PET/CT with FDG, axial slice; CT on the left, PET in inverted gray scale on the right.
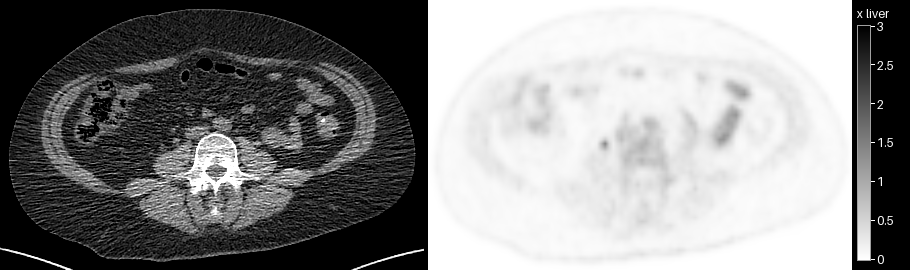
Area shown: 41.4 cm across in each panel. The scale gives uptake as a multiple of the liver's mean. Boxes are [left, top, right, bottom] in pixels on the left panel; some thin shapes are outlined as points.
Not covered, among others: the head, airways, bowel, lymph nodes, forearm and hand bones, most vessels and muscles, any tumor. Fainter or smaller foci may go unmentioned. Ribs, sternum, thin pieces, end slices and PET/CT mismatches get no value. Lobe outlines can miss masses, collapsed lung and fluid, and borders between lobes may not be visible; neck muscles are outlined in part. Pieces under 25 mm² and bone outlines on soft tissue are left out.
Abdominal level.
| Structure | Location | Uptake |
|---|---|---|
| aorta | [215, 119, 228, 130] | - |
| inferior vena cava | [186, 125, 207, 138] | - |
| left deep back muscles | [222, 183, 286, 225] | mean uptake 0.2 times the liver's |
| right deep back muscles | [144, 186, 210, 231] | mean uptake 0.2 times the liver's |
| left psoas | [239, 138, 273, 173] | mean uptake 0.3 times the liver's |
| right psoas | [156, 141, 190, 177] | mean uptake 0.3 times the liver's |
| vertebra | [176, 134, 258, 193] | mean uptake 0.6 times the liver's |